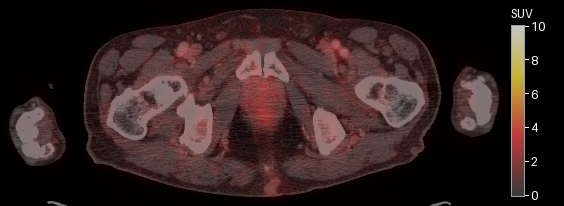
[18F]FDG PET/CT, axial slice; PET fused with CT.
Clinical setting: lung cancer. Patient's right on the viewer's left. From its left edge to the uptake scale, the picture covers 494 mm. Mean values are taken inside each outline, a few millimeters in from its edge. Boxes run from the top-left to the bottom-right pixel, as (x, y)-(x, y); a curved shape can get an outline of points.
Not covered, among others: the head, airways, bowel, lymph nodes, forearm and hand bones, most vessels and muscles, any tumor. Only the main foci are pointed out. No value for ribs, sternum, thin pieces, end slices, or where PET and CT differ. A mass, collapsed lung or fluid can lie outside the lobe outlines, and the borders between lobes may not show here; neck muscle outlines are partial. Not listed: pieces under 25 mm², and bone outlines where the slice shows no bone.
The slice passes through the pelvis.
On this slice:
- Right femoral artery: (178, 42)-(187, 51)
- Right femoral vein: (189, 45)-(201, 53)
- Left gluteus maximus: (286, 132)-(401, 178); SUVmean 0.7
- Right gluteus maximus: (123, 142)-(248, 184); SUVmean 0.8
- Left iliopsoas: (349, 49)-(379, 70); SUVmean 0.9
- Right iliopsoas: (145, 51)-(174, 71); SUVmean 0.8
- Left ischium: (312, 108)-(345, 155); SUVmean 1.3
- Left pubic bone: (263, 51)-(288, 82); SUVmean 1.0
- Right ischium: (180, 103)-(211, 153); SUVmean 1.2
- Right pubic bone: (235, 51)-(261, 79); SUVmean 1.5
- Left femur: (354, 76)-(424, 126); SUVmean 0.6
- Right femur: (107, 74)-(187, 139); SUVmean 0.7